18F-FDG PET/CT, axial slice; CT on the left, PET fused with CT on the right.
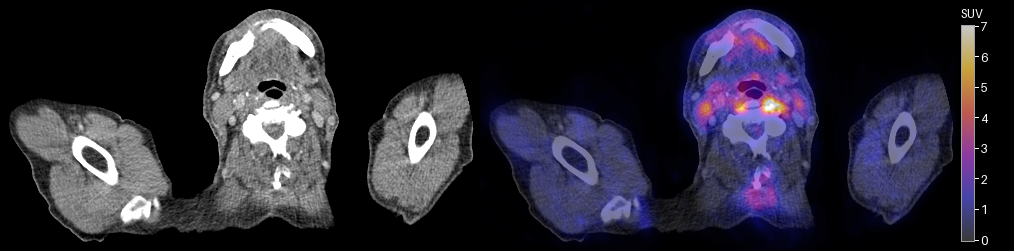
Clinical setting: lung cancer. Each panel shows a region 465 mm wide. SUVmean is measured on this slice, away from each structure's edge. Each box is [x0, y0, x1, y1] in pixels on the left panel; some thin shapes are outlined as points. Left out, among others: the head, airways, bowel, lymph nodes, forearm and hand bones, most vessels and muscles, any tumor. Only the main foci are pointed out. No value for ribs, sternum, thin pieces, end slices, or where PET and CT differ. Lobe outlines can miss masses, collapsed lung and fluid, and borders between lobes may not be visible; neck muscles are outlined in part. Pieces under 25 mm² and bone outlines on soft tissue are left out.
Level of the middle cervical spine.
Outlined structures:
Right clavicle: [153, 199, 158, 207]
Left humerus: [408, 112, 435, 163]; SUVmean 0.6
Right humerus: [72, 136, 119, 186]; SUVmean 0.6
Right scapula: [121, 196, 150, 222]; SUVmean 0.9
Cervical vertebrae (parts of four levels): [264, 101, 278, 106] and [244, 104, 304, 138] and outline 259,130 275,141 286,133 284,151 289,155 289,158 280,152 275,157 270,144 262,140 264,136 261,135 and [275, 168, 280, 187] and [284, 168, 290, 175]
A focus of increased uptake lies at the level of the middle of the neck, left of the midline, next to the spine, at [282, 96, 306, 112]; peak above SUV 7, the top of the scale. There is a focus of increased uptake at the level of the middle of the neck, right of the midline, next to the spine (peak SUV 5.8 in this picture), at [256, 101, 265, 110]. There is a focus of increased uptake at the level of the middle of the neck, far right of the midline (peak SUV 4.9 in this picture), at [221, 103, 230, 113]. At the edge of a vertebra, degenerative change or muscle can take up FDG; infection, inflammation or a tumor can look the same.